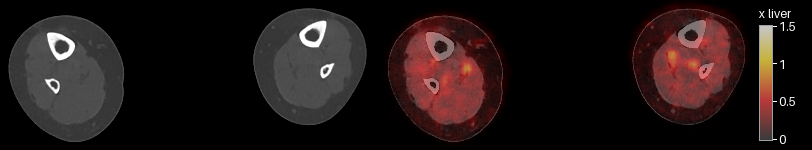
PET/CT with FDG, transverse slice (bone window); left: CT; right: fused PET/CT.
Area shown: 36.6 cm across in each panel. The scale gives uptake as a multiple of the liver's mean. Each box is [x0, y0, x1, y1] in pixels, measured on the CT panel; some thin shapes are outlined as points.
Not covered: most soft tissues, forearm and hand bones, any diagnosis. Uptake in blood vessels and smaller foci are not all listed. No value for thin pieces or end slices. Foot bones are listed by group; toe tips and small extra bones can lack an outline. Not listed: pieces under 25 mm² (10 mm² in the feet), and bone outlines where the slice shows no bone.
Lower legs.
The left fibula is at [320, 63, 334, 78]. The right fibula is at [45, 77, 59, 93]. The left tibia is at [300, 19, 326, 48], mean uptake 0.1 times the liver's. Right tibia [46, 31, 74, 61]: mean uptake 0.1 times the liver's.